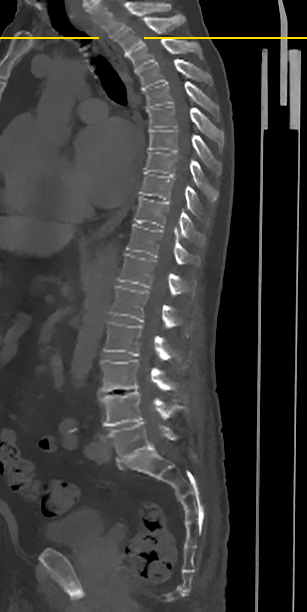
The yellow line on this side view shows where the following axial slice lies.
Level: T2.
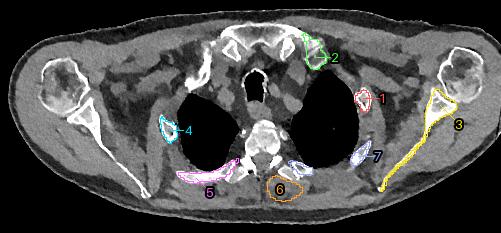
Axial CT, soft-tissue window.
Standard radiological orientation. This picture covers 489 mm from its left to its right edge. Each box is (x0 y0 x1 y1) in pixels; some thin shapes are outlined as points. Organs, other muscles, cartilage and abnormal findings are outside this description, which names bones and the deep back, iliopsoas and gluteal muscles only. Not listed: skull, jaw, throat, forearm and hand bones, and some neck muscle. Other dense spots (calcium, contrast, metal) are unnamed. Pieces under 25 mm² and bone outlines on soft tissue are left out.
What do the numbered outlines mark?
1: left 2nd rib
2: left 1st rib
3: left scapula
4: right 2nd rib
5: right 3rd rib
6: left deep back muscles
7: left 3rd rib
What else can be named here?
Part of T1: (253 119 274 128)
T2 vertebra: (244 129 280 154)
Part of T3: (227 155 254 183) and (278 166 299 180) and (270 156 280 166)
Right 1st rib: outline 206,52 209,56 208,80 199,88 189,92 186,81 189,78 196,81 200,77 200,69 204,64 204,53
Sternum: (225 22 293 52)
Left clavicle: (281 37 293 57)
Right clavicle: (224 40 240 59)
Left humerus: (440 48 481 102)
Right humerus: (42 58 88 114)
Right scapula: outline 87,97 91,98 98,115 101,145 138,180 147,197 141,196 138,184 113,162 84,126 67,120 67,115
Right deep back muscles: (224 176 259 203)